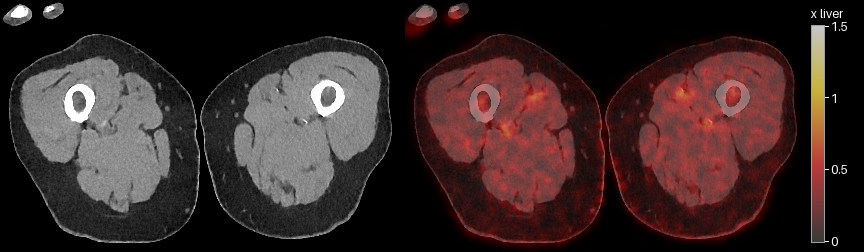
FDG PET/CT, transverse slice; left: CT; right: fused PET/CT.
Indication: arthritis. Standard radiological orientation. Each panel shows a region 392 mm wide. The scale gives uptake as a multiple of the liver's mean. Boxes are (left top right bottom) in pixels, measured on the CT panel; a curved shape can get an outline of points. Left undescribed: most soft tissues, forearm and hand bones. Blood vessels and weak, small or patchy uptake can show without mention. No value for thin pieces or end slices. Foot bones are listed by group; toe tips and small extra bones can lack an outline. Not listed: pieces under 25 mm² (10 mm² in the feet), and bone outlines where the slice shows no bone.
The slice passes through the thighs.
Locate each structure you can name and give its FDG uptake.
Left femur (311 78 344 114): mean uptake 0.3 times the liver's. The right femur is at (64 81 94 120), mean uptake 0.3 times the liver's.